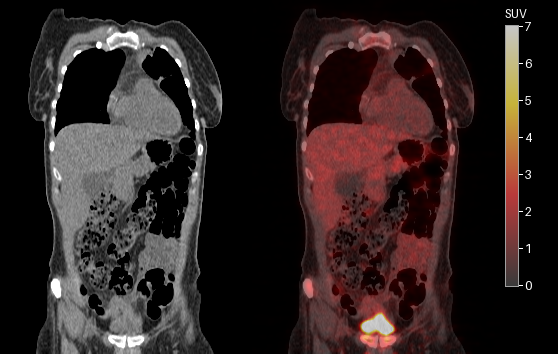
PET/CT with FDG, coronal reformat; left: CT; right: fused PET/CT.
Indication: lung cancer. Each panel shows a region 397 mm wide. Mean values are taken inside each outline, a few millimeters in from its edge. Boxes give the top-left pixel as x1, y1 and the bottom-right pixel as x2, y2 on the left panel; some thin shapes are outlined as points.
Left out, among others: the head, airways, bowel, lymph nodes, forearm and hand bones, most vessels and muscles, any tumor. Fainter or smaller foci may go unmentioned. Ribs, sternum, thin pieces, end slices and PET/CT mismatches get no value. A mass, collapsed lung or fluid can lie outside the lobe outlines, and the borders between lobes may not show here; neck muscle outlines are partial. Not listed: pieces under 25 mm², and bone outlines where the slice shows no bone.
The plane lies in the front part of the trunk.
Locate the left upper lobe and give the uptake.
Outline 155,49 164,49 178,66 186,86 186,93 190,99 190,106 192,107 190,111 193,122 192,130 187,124 183,123 174,99 161,87 160,81 144,70 142,64 146,56 153,54; SUVmean 0.4, well below the liver.
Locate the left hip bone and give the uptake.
At x1=127 y1=335 x2=143 y2=347; SUVmean 2.8.
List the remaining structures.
Right lower lobe: x1=55 y1=125 x2=61 y2=132
Right hip bone: x1=108 y1=335 x2=124 y2=347 and x1=51 y1=279 x2=60 y2=297; SUVmean 2.4
Right iliac or femoral artery: x1=83 y1=320 x2=89 y2=338
Right upper lobe: x1=62 y1=49 x2=123 y2=87; SUVmean 0.4, well below the liver
Pancreas: x1=114 y1=169 x2=131 y2=194; SUVmean 1.2, below the liver
Right ribs: x1=96 y1=43 x2=100 y2=48 and x1=73 y1=51 x2=80 y2=55 and x1=61 y1=66 x2=66 y2=74 and x1=57 y1=84 x2=61 y2=91 and x1=53 y1=99 x2=56 y2=106 and x1=52 y1=116 x2=54 y2=126 and x1=50 y1=140 x2=53 y2=149 and x1=54 y1=169 x2=59 y2=179
Right iliopsoas: x1=63 y1=298 x2=84 y2=336; SUVmean 0.6
Stomach: x1=118 y1=137 x2=173 y2=175; SUVmean 1.1, below the liver
Right middle lobe: x1=55 y1=86 x2=111 y2=124; SUVmean 0.4, well below the liver
Left ribs: x1=160 y1=45 x2=168 y2=48 and x1=175 y1=58 x2=179 y2=66 and x1=184 y1=79 x2=189 y2=85 and x1=191 y1=99 x2=195 y2=108 and x1=194 y1=120 x2=198 y2=128 and x1=198 y1=144 x2=202 y2=153
Myocardium: outline 158,94 169,97 178,109 181,123 174,134 165,134 158,130 146,115 147,99; SUVmean 1.0, below the liver
Right ventricle: x1=118 y1=79 x2=159 y2=130; SUVmean 1.1, below the liver
Liver: x1=54 y1=122 x2=156 y2=231
Right iliac or femoral vein: x1=90 y1=328 x2=93 y2=336
Sternum: x1=107 y1=32 x2=137 y2=50
Gallbladder: x1=81 y1=172 x2=103 y2=198; SUVmean 0.6, well below the liver
Left ventricle: x1=155 y1=101 x2=176 y2=130; SUVmean 1.1, below the liver
Right atrium: x1=105 y1=86 x2=119 y2=115; SUVmean 1.1, below the liver
There is also increased uptake at x1=108 y1=313 x2=141 y2=334 (peak above SUV 7, the top of the scale).